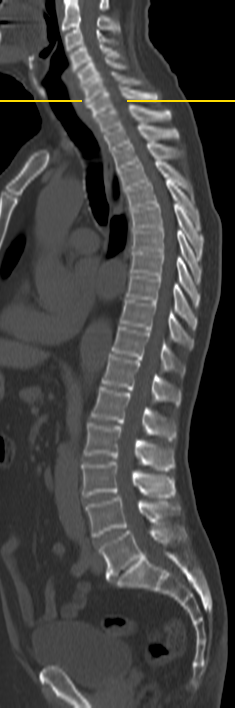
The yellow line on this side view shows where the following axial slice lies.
The line runs through the body of C7.
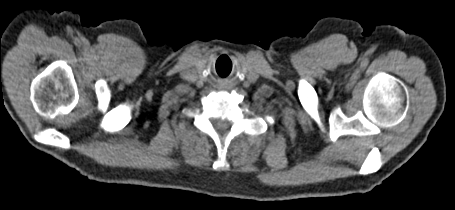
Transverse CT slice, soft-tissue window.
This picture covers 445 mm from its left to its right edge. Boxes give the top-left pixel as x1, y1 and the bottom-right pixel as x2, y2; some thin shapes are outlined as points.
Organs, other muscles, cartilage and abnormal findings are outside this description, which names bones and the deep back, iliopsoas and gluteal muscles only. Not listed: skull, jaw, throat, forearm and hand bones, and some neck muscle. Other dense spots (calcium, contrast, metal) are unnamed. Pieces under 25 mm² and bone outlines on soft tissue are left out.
The C7 vertebra is at outline 219,92 242,96 237,106 250,112 243,110 236,120 213,115 207,118 223,145 235,124 242,127 225,149 227,164 214,168 214,162 218,160 217,144 194,123 194,116 184,114 183,110 193,110 203,103 201,99. Part of T1: x1=237 y1=118 x2=267 y2=134. The left clavicle is at x1=299 y1=80 x2=323 y2=129. Right clavicle at x1=99 y1=106 x2=129 y2=132. Left humerus at x1=362 y1=72 x2=408 y2=128. The right humerus is at x1=31 y1=60 x2=78 y2=117. Left scapula at x1=329 y1=107 x2=380 y2=143 and x1=360 y1=148 x2=382 y2=173. Right scapula: x1=35 y1=128 x2=68 y2=147 and x1=96 y1=81 x2=108 y2=114. The left paraspinal muscles (part) are at x1=229 y1=136 x2=259 y2=168. Right paraspinal muscles (part): x1=181 y1=132 x2=211 y2=161.